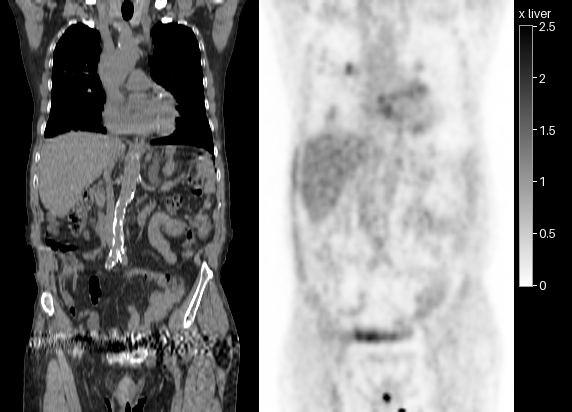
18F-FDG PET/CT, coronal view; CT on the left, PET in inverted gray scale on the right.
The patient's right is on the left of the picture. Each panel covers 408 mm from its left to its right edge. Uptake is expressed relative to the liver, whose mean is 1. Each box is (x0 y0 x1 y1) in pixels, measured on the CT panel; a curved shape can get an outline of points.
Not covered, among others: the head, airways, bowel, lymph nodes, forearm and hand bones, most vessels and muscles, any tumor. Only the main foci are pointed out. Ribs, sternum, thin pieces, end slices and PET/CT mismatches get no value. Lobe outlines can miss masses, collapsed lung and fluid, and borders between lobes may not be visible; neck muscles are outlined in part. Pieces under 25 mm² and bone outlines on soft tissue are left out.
The plane lies in the middle of the trunk.
Left adrenal gland at (149 156 159 183). Liver, (39 131 107 217) and (119 144 124 155), mean uptake on this slice 1.1 times the whole liver's mean. Left lower lobe: (152 134 212 152). Right lower lobe, (45 97 98 133), mean uptake 0.3 times the liver's. The right middle lobe is at (51 81 101 118), mean uptake 0.3 times the liver's. The left upper lobe is at (149 22 211 139), mean uptake 0.2 times the liver's. The right upper lobe is at (52 25 99 83), mean uptake 0.2 times the liver's. Pancreas: (166 169 173 174) and (162 181 172 189). The spleen is at (198 156 213 193), mean uptake 0.6 times the liver's. Stomach: (166 147 173 155). Left thyroid lobe: (130 0 143 24). Right thyroid lobe, (110 0 121 21), mean uptake 0.5 times the liver's. Myocardium at (152 100 178 136). Left atrium, (127 97 158 130), mean uptake 0.9 times the liver's. Right atrium (103 100 124 130): mean uptake 0.8 times the liver's. Left ventricle (152 103 169 130): mean uptake 0.7 times the liver's. The aorta is at (113 153 140 249) and (108 44 138 83), mean uptake 0.7 times the liver's. Left common iliac artery at (118 250 126 264). Left external iliac or femoral artery: (163 325 168 333). The right common iliac artery is at (106 250 118 267), mean uptake 0.6 times the liver's. The right femoral artery is at (74 343 80 355). Left external iliac or femoral vein at (160 328 170 364). Inferior vena cava, (103 128 119 246), mean uptake 0.8 times the liver's. The pulmonary artery is at (125 72 150 90), mean uptake 0.7 times the liver's. The left gluteus medius is at (209 287 225 330), mean uptake 0.3 times the liver's. Left gluteus minimus, (198 293 210 330), mean uptake 0.4 times the liver's. Left iliopsoas, outline 197,278 198,283 195,292 181,321 182,327 185,331 190,331 195,343 192,358 190,361 185,361 182,358 176,340 171,336 169,321 174,309 178,309 188,299, mean uptake 0.4 times the liver's. The right iliopsoas is at (54 312 71 336). Left ilium outline 203,262 206,262 211,272 211,277 203,287 201,299 191,324 188,327 184,327 186,312 191,305 193,297 196,296 196,290 199,286: mean uptake 0.5 times the liver's. The left pubic bone near the pubic tubercle is at (127 350 147 364), mean uptake 0.5 times the liver's. Right ilium (41 293 53 314): mean uptake 0.5 times the liver's. Right pubic bone near the pubic tubercle: (106 356 124 361). Left clavicle: (156 0 165 8). Right clavicle: (86 0 95 5). Left humerus: (213 0 222 2). Right ribs: (84 19 93 27) and (69 22 75 24) and (58 31 63 36) and (51 44 55 49) and (49 59 52 68) and (48 81 51 90) and (48 103 50 111) and (41 125 44 133) and (35 153 39 161) and (33 175 37 186). Left ribs: (162 16 170 24) and (179 19 186 24) and (193 28 198 33) and (199 44 203 49) and (201 59 204 65) and (203 78 206 86) and (204 100 208 108) and (209 122 213 130) and (214 147 217 155) and (217 172 220 180).
A focus of increased uptake lies in the region below the hip bones, left of the midline, at (141 409 145 411); peak above 2.5 times the liver's mean, the top of the scale. There is a focus of increased uptake in the region below the hip bones, near the midline (peak above 2.5 times the liver's mean, the top of the scale), at (125 393 130 402). A focus of increased uptake lies in the right lung field, at (88 66 91 71); peak uptake 1.6 times the liver's mean.
There is increased uptake at (108 334 115 339) (peak uptake 2.2 times the liver's mean).